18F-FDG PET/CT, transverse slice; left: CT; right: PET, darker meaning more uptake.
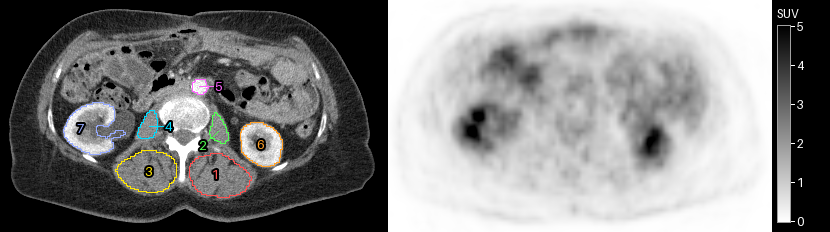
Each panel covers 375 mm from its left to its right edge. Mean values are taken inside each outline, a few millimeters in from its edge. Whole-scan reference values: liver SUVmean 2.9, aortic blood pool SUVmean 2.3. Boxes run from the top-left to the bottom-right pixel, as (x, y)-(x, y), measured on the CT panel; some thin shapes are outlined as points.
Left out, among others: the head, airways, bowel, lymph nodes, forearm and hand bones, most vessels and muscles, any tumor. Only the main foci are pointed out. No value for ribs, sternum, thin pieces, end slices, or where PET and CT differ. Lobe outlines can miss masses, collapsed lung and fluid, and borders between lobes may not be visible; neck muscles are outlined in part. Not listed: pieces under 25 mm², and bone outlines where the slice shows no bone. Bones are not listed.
Abdomen.
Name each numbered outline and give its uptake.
1: left deep back muscles, SUVmean about 0.9
2: left psoas, SUVmean about 0.9
3: right deep back muscles, SUVmean about 0.9
4: right psoas, SUVmean about 1.1
5: aorta
6: left kidney, SUVmean about 3.3, similar to the liver
7: right kidney, SUVmean about 3.6, above the liver
On PET there is increased uptake at (258, 130)-(270, 152), in or next to the left kidney (peak over SUV 5, where the scale ends). Increased uptake in or close to the right kidney lies at (78, 110)-(96, 139); peak over SUV 5, where the scale ends.